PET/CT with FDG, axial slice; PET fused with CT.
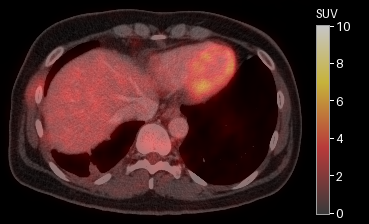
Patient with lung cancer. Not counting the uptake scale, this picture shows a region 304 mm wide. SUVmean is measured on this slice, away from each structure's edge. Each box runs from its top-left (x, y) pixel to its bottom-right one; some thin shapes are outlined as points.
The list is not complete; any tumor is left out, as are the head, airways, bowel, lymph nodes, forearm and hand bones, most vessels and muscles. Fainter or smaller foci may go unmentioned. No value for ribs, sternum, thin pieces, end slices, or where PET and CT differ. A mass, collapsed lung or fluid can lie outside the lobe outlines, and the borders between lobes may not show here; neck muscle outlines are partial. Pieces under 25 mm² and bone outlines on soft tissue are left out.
Lower chest and upper abdomen.
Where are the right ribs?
At (45, 46) to (63, 64) and (36, 86) to (41, 102) and (36, 120) to (41, 135) and (50, 162) to (67, 179) and (94, 174) to (109, 184).
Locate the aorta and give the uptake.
At (168, 117) to (187, 138); SUVmean 2.0, below the liver.
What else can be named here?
Myocardium: (185, 46) to (237, 99); peak SUV 5.7 in this picture
Right ventricle: (151, 42) to (218, 84); SUVmean 2.3, similar to the liver
Left ribs: (258, 49) to (274, 68) and (278, 91) to (283, 107) and (270, 131) to (277, 148) and (233, 171) to (257, 188) and (189, 171) to (206, 184)
Vertebrae (parts of two levels): (136, 123) to (170, 155) and (130, 160) to (180, 178) and (148, 179) to (152, 187); SUVmean 2.6
Inferior vena cava: (121, 97) to (157, 119); SUVmean 1.9, below the liver
Liver: (45, 48) to (155, 153); SUVmean 2.7
Left ventricle: (208, 52) to (230, 75)
Left deep back muscles: (156, 172) to (201, 198); SUVmean 0.7
Right deep back muscles: (104, 171) to (147, 195); SUVmean 1.0
Right middle lobe: outline (90, 42) (93, 45) (71, 56) (53, 72) (49, 79) (47, 78) (56, 60) (76, 46)
Left lower lobe: (181, 57) to (277, 184); SUVmean 0.5, well below the liver
Right lower lobe: outline (128, 122) (143, 122) (126, 153) (107, 170) (79, 176) (54, 159) (53, 152) (62, 156) (92, 154) (94, 149) (111, 139) (119, 126); SUVmean 0.9, well below the liver